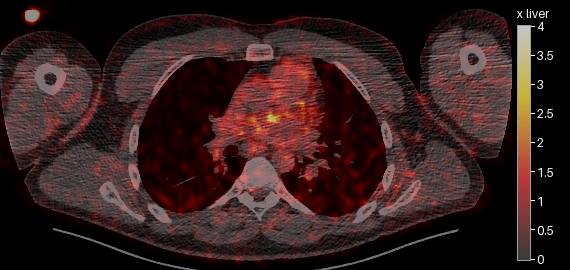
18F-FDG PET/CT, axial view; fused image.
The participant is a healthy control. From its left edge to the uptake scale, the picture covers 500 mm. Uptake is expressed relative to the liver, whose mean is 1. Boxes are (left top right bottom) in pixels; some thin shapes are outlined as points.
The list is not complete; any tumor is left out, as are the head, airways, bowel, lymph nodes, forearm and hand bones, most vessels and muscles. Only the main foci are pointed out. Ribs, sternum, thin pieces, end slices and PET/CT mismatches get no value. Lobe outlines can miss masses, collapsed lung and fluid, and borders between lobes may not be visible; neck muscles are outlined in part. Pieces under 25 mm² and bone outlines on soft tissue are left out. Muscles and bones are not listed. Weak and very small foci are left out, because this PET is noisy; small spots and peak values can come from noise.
Thoracic level.
Structures:
Left lower lobe: (282 163 377 216); mean uptake 0.5 times the liver's
Right lower lobe: (140 150 244 213); mean uptake 0.4 times the liver's
Right middle lobe: (141 122 212 159); mean uptake 0.3 times the liver's
Left upper lobe: (313 59 386 184); mean uptake 0.4 times the liver's
Right upper lobe: (138 57 251 161); mean uptake 0.2 times the liver's
Left atrium: (252 118 288 139); mean uptake 1.1 times the liver's
Aorta: (241 84 269 109) and (272 150 295 172); mean uptake 0.8 times the liver's
Junction of the right ventricular outflow tract and the main pulmonary artery: (269 66 307 102); mean uptake 1.0 times the liver's
Pulmonary artery: (214 134 233 148)
A focus of increased uptake lies beside the right arm, where the CT shows air, at (25 8 39 23); peak above 4 times the liver's mean, the top of the scale. Uptake in or beside an arm can be tracer in a vein, in tubing or on the skin.